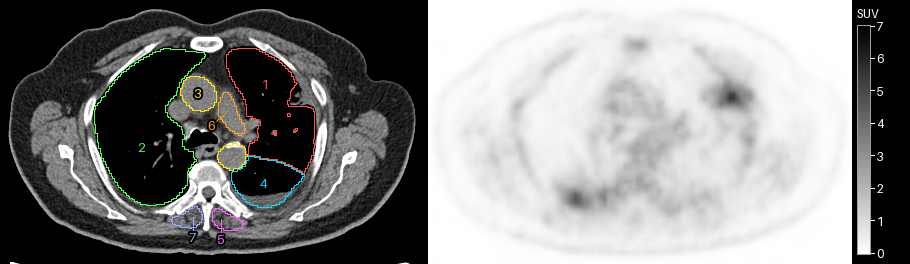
PET/CT with FDG, transverse slice; left: CT; right: PET, darker meaning more uptake.
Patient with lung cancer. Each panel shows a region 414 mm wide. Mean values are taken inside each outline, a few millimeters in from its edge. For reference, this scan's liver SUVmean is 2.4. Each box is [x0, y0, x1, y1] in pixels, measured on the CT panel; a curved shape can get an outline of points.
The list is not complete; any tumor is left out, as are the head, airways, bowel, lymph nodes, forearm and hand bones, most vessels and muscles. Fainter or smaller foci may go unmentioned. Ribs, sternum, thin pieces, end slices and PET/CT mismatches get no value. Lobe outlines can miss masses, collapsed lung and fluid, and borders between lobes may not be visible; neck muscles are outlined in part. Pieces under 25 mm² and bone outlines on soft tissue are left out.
The slice passes through the chest.
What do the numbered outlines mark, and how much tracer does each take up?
1: left upper lobe, SUVmean 0.7, well below the liver
2: right upper lobe, SUVmean 0.6 outside the focus, well below the liver
3: aorta, SUVmean 1.7, below the liver
4: left lower lobe, SUVmean 1.0, below the liver
5: left deep back muscles, SUVmean 0.8
6: pulmonary artery, SUVmean 1.7, below the liver
7: right deep back muscles, SUVmean 0.9
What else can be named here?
Right lower lobe: [178, 185, 188, 196]
Left scapula: outline 349,152 355,152 356,157 353,162 343,167 341,180 330,195 319,204 307,209 300,220 291,219 295,213 320,201 329,193 339,178 342,159
Right scapula: outline 60,145 65,145 72,150 72,169 90,193 121,214 124,219 109,217 107,209 84,189 71,173 70,160 60,155
Sternum: [191, 37, 222, 52]
Vertebrae (parts of two levels): [191, 160, 224, 178] and [177, 183, 205, 213] and [209, 183, 239, 216] and [202, 203, 211, 228]
Right ribs: [108, 48, 150, 84] and [85, 97, 94, 125] and outline 89,140 99,154 100,162 104,166 114,193 126,205 141,212 134,212 112,195 98,173 89,148 and outline 190,182 195,185 195,192 190,198 181,203 173,213 155,212 184,195 190,186
Left ribs: [255, 41, 294, 70] and [312, 80, 325, 105] and [312, 125, 325, 176] and [223, 184, 253, 216]
There is a focus of increased uptake in the chest, left of the midline, next to the left upper lobe and a left rib (peak SUV 5.4 in this picture), at [291, 84, 315, 106]. Focal uptake in the right upper lobe, at [140, 191, 159, 206]: peak SUV 4.6 in this picture.